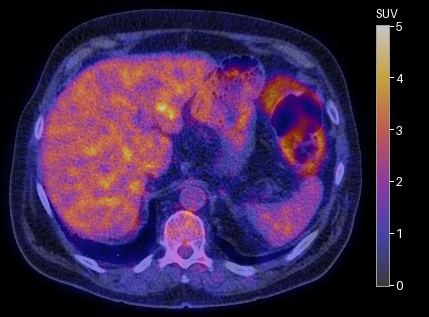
18F-FDG PET/CT, axial slice; fused image.
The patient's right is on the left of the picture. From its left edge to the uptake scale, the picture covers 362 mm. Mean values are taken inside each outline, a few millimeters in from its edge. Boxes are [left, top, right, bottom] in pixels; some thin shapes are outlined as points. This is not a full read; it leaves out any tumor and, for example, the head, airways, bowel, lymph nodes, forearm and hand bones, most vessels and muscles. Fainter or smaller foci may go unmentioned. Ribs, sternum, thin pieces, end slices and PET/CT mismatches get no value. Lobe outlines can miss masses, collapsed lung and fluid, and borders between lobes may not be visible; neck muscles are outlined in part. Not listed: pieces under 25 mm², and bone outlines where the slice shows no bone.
Level of the lung bases and upper abdomen.
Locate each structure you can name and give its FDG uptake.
The left adrenal is at [221, 191, 237, 213]. The liver is at [39, 51, 217, 238], mean SUV 2.7. Lower lobe of the left lung: outline 216,237 226,242 240,256 257,257 258,259 271,256 271,258 254,263 240,263 230,258 221,249. Lower lobe of the right lung outline 150,204 154,211 154,241 142,258 125,263 98,260 69,238 75,234 81,239 112,247 129,244 149,221: mean SUV 0.8, well below the liver. Spleen, [246, 176, 323, 246], mean SUV 2.0, below the liver. The stomach with its contents is at [192, 56, 263, 176], mean SUV 2.2, below the liver. Aorta, [180, 185, 205, 210], mean SUV 1.7, below the liver. The IVC is at [144, 162, 152, 172]. The portal or splenic vein is at [141, 111, 151, 126] and [266, 185, 277, 198]. Left paraspinal muscles [190, 267, 248, 292]: mean SUV 1.1. Right paraspinal muscles [118, 267, 179, 290]: mean SUV 1.0. Vertebrae (parts of two levels) [156, 211, 212, 270] and [183, 274, 188, 281]: mean SUV 2.2. The right ribs are at [35, 119, 42, 139] and [38, 184, 51, 216] and [76, 256, 105, 272] and [135, 257, 151, 270]. Left ribs: [327, 102, 337, 124] and [335, 164, 342, 184] and [286, 231, 316, 260] and [226, 261, 254, 273].